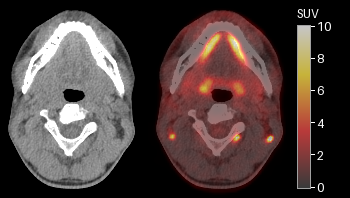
18F-FDG PET/CT, transverse slice; CT on the left, PET fused with CT on the right.
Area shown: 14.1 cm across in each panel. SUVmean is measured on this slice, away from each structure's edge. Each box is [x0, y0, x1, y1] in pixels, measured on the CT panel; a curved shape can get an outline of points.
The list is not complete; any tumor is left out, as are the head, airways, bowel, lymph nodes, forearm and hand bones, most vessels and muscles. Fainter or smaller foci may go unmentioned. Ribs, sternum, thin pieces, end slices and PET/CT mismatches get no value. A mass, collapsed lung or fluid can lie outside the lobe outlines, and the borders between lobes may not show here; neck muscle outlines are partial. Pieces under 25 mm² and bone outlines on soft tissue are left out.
Level of the upper cervical spine.
[{"structure": "cervical vertebrae (parts of two levels)", "location": "[60, 104, 78, 122] and outline 43,110 47,111 47,118 55,123 59,134 65,139 77,138 89,123 95,128 70,154 66,154 46,128 48,120 40,113 and [77, 113, 84, 119]"}]
A focus of increased uptake lies at the level of the upper neck, far left of the midline, at [117, 134, 125, 142]; peak above the display maximum of SUV 10. A focus of increased uptake lies at the level of the upper neck, over 4 cm in front of the spine, near the midline, at [50, 32, 99, 68]; peak above the display maximum of SUV 10. There is a focus of increased uptake at the level of the upper neck, left of the midline, next to the spine (peak above the display maximum of SUV 10), at [83, 134, 92, 142]. Focal uptake at the level of the upper neck, far right of the midline, at [21, 131, 27, 139]: SUV up to 7.8 here. There is a focus of increased uptake at the level of the upper neck, near the midline, in front of the spine (SUV up to 7.1 here), at [47, 76, 97, 96]. There is a focus of increased uptake at the level of the upper neck, right of the midline, in front of the spine (SUV up to 3.1 here), at [36, 80, 43, 87].